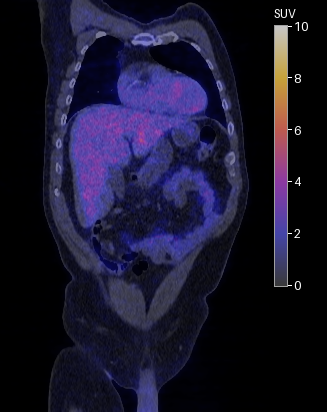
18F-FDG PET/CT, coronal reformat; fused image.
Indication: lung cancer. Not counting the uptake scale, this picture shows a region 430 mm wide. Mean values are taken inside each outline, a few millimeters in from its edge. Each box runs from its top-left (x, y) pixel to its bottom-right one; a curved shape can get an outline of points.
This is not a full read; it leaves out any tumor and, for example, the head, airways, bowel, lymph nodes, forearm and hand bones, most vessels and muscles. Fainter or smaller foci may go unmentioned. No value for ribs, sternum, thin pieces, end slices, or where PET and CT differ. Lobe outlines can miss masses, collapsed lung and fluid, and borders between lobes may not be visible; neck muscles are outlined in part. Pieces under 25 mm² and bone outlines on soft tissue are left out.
The plane lies in the front part of the trunk.
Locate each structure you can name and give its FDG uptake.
| Structure | Location | Uptake |
|---|---|---|
| gallbladder | (108, 163) to (123, 198) | SUVmean 1.0, well below the liver |
| liver | (68, 105) to (182, 227) | SUVmean 2.6 |
| right lower lobe | (66, 109) to (79, 119) | - |
| right middle lobe | (70, 71) to (118, 109) | SUVmean 0.6, well below the liver |
| left upper lobe | outline (180, 41) (192, 47) (208, 67) (217, 88) (224, 124) (207, 115) (209, 97) (199, 81) (180, 70) (162, 65) (150, 53) (150, 49) (153, 47) (166, 47) (171, 43) (175, 45) | SUVmean 0.5, well below the liver |
| right upper lobe | (79, 37) to (122, 74) | SUVmean 0.5, well below the liver |
| stomach | (139, 139) to (172, 186) and (171, 120) to (199, 147) | SUVmean 1.3, below the liver |
| myocardium | (162, 75) to (206, 115) | SUVmean 2.5, similar to the liver |
| right atrium | (115, 69) to (139, 108) | SUVmean 2.1, below the liver |
| left ventricle | (173, 81) to (202, 109) | SUVmean 2.5, similar to the liver |
| right ventricle | (138, 66) to (173, 113) | SUVmean 2.1, below the liver |
| portal and splenic vein | (126, 135) to (130, 138) | - |
| sternum | (132, 32) to (154, 44) | - |
| right ribs | (96, 32) to (104, 36) and (82, 47) to (86, 53) and (76, 62) to (79, 70) and (70, 79) to (74, 87) and (66, 96) to (70, 104) and (62, 114) to (65, 124) and (57, 139) to (60, 147) and (56, 163) to (60, 171) and (56, 189) to (57, 194) | - |
| left ribs | (171, 32) to (175, 40) and (192, 43) to (198, 51) and (206, 60) to (211, 68) and (217, 81) to (220, 91) and (221, 101) to (225, 109) and (228, 124) to (232, 134) and (230, 152) to (233, 158) | - |